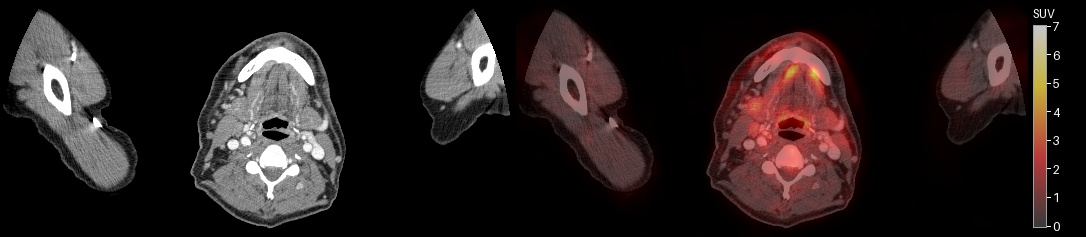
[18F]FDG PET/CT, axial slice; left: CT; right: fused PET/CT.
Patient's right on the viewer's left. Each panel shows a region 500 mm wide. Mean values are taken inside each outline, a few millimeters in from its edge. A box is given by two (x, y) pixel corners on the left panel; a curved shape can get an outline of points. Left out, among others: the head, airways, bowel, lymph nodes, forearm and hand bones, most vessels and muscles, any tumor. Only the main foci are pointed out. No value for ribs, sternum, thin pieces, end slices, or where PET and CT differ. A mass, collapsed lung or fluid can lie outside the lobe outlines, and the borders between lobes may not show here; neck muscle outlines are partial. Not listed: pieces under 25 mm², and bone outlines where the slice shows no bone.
Level of the middle cervical spine.
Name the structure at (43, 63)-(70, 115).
Right humerus, SUVmean 0.7.
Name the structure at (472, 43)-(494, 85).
Left humerus, SUVmean 0.8.
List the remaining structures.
Cervical vertebrae (parts of two levels): (261, 145)-(285, 166) and outline (248, 162) (254, 162) (269, 182) (277, 181) (292, 165) (297, 165) (299, 170) (297, 174) (288, 174) (278, 181) (271, 191) (273, 195) (271, 198) (268, 197) (268, 185) (264, 183) (260, 175) (257, 172) (251, 174) (246, 170); SUVmean 2.5
Left deep back muscles (part): (281, 191)-(287, 198)
Focal uptake at the level of the middle of the neck, over 4 cm in front of the spine, at (293, 68)-(302, 84): peak SUV 5.1 in this picture. There is a focus of increased uptake at the level of the middle of the neck, over 4 cm in front of the spine, near the midline (peak SUV 4.7 in this picture), at (268, 65)-(282, 80). Focal uptake at the level of the middle of the neck, left of the midline, in front of the spine, at (286, 118)-(291, 124): peak SUV 3.4 in this picture.